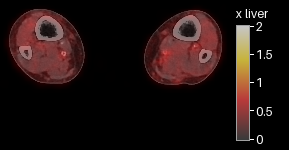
18F-FDG PET/CT, axial view; fused image.
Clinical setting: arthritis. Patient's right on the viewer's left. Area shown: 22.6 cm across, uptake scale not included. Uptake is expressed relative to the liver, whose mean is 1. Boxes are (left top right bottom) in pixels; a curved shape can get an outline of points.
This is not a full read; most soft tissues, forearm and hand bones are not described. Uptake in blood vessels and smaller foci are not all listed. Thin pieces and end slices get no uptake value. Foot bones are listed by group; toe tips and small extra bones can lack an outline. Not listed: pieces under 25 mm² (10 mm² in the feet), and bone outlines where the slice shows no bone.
Lower legs.
Left fibula at (199 48 212 62). Right fibula at (19 45 32 58). Left tibia (173 14 201 41): about 0.1 x liver. Right tibia, (34 14 63 41), about 0.1 x liver.